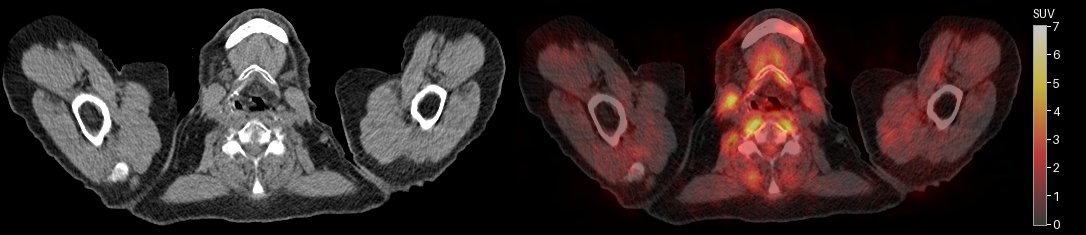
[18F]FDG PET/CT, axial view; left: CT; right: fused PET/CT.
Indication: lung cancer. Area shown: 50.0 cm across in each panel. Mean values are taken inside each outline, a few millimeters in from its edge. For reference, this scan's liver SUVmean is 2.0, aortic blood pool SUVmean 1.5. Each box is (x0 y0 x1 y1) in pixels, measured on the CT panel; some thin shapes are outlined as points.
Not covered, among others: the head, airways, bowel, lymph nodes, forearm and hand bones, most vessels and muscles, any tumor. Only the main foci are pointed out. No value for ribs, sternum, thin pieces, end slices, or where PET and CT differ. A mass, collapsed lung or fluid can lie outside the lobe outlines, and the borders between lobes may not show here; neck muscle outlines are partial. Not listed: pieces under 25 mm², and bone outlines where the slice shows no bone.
Level of the middle cervical spine.
Structures:
- Left deep back muscles (part): (264 157 288 185); SUVmean about 1.8
- Right deep back muscles (part): (217 160 243 184)
- Left humerus: (411 85 445 130); SUVmean about 0.5
- Right humerus: (73 95 111 147); SUVmean about 0.5
- Right scapula: (109 163 127 181)
- Cervical vertebrae (parts of two levels): (238 120 270 142) and (274 128 283 139) and (228 129 234 139) and (266 139 282 153) and (223 142 243 154) and (272 149 282 153) and (254 180 262 191); SUVmean about 1.9
Focal uptake at the level of the middle of the neck, right of the midline, next to the spine, at (226 113 249 138): peak SUV 6.1 in this picture. A focus of increased uptake lies at the level of the middle of the neck, right of the midline, in front of the spine, at (205 92 224 112); peak SUV 5.5 in this picture. Focal uptake at the level of the middle of the neck, left of the midline, next to the spine, at (251 110 279 135): peak SUV 5.4 in this picture. A focus of increased uptake lies at the level of the middle of the neck, over 4 cm in front of the spine, near the midline, at (234 47 271 89); peak SUV 4.1 in this picture. Focal uptake at the level of the middle of the neck, right of the midline, next to the spine, at (209 132 222 149): peak SUV 4.1 in this picture. There is a focus of increased uptake in the right deep back muscles (peak SUV 3.7 in this picture), at (230 171 242 185). At the edge of a vertebra, degenerative change or muscle can take up FDG; infection, inflammation or a tumor can look the same.